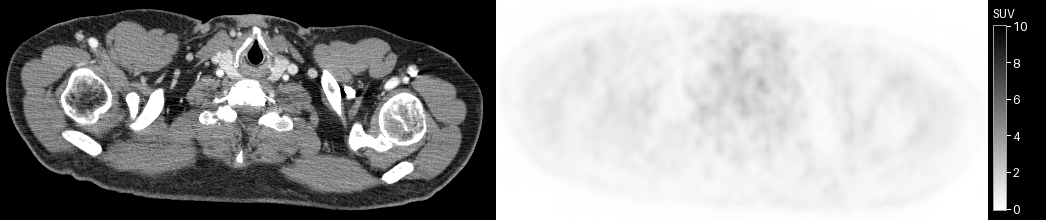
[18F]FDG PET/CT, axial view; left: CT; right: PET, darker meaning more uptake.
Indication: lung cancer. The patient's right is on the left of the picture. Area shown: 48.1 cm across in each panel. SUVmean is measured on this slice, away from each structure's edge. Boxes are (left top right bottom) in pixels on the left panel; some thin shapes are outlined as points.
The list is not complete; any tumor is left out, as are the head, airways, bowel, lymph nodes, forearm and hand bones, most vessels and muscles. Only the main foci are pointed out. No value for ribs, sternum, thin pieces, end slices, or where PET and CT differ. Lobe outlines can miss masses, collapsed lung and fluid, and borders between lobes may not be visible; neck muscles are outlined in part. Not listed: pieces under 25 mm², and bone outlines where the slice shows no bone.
Lower neck.
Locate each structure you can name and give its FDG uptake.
[{"structure": "left thyroid lobe", "location": "(269 57 288 80)"}, {"structure": "right thyroid lobe", "location": "(220 50 237 76)", "uptake": "SUVmean 1.4"}, {"structure": "left deep back muscles (part)", "location": "(252 128 285 160)", "uptake": "SUVmean 1.0"}, {"structure": "right deep back muscles (part)", "location": "(206 124 237 156)", "uptake": "SUVmean 0.9"}, {"structure": "left clavicle", "location": "(322 71 341 118)", "uptake": "SUVmean 0.5"}, {"structure": "right clavicle", "location": "(127 90 163 130)", "uptake": "SUVmean 1.1"}, {"structure": "left humerus", "location": "(379 93 426 146)", "uptake": "SUVmean 0.5"}, {"structure": "right humerus", "location": "(62 68 111 123)", "uptake": "SUVmean 0.7"}, {"structure": "left scapula", "location": "(349 121 394 151) and (383 162 414 182)", "uptake": "SUVmean 0.7"}, {"structure": "right scapula", "location": "(64 130 100 154) and (126 94 139 122)", "uptake": "SUVmean 0.6"}, {"structure": "vertebrae (parts of three levels)", "location": "(238 80 255 86) and (213 88 272 105) and (199 110 235 124) and (259 113 292 130) and (236 153 241 162)", "uptake": "SUVmean 1.7"}]